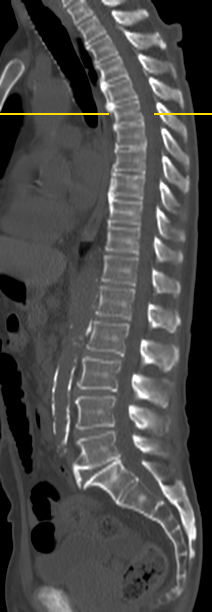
Sagittal CT along the spine; the yellow line, broken over the vertebra, marks the level of the next picture.
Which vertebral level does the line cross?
Level: T6.
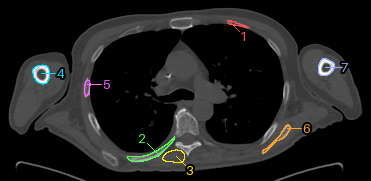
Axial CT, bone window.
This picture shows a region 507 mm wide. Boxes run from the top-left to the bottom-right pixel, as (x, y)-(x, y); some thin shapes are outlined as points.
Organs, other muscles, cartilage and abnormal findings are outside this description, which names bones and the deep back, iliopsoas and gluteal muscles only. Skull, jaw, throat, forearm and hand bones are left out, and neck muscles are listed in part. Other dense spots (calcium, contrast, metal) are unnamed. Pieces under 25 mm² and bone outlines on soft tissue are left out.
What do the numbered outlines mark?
1: left rib 3
2: right rib 7
3: right paraspinal muscles
4: right humerus
5: right rib 5
6: left scapula
7: left humerus
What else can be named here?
T6: (175, 112)-(198, 136) and (175, 142)-(200, 154)
Left rib 4: (267, 39)-(279, 54)
Left rib 5: (284, 81)-(288, 104)
Left rib 6: (261, 123)-(276, 143)
Right rib 3: (120, 26)-(139, 36)
Right rib 4: (92, 46)-(103, 61)
Right rib 6: (88, 112)-(99, 135)
Sternum: (170, 17)-(193, 29)
Right scapula: (102, 150)-(117, 165)
Left paraspinal muscles: (192, 148)-(216, 161)